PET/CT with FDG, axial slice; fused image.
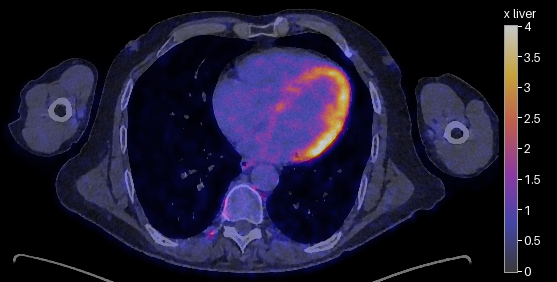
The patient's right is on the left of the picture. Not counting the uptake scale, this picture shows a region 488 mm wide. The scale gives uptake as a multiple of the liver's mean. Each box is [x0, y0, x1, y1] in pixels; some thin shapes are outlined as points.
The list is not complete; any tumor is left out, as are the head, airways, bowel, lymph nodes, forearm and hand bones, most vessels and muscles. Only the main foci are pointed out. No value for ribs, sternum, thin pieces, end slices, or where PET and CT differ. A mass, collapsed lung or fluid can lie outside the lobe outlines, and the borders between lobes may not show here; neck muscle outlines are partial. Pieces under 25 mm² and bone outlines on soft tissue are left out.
The slice passes through the chest.
Left lower lobe, [268, 148, 368, 242], mean uptake 0.2 times the liver's. Right lower lobe [128, 132, 241, 237]: mean uptake 0.2 times the liver's. Right middle lobe, [128, 36, 251, 139], mean uptake 0.1 times the liver's. Left upper lobe outline 306,32 330,37 353,63 367,86 373,105 370,153 350,147 329,147 348,121 354,88 342,63 324,51 277,42 282,37: mean uptake 0.2 times the liver's. Myocardium, outline 324,60 337,64 349,81 349,111 335,139 323,151 312,157 299,157 295,150 314,146 335,122 342,100 338,76 331,69 319,69 304,81 289,102 267,115 265,110 301,70, mean uptake 2.6 times the liver's. The left atrium is at [242, 124, 294, 159], mean uptake 1.0 times the liver's. Right atrium [211, 76, 263, 139]: mean uptake 0.9 times the liver's. Left ventricle [267, 69, 341, 149]: mean uptake 1.3 times the liver's. Right ventricle [239, 49, 323, 109]: mean uptake 0.9 times the liver's. Aorta [251, 165, 278, 190]: mean uptake 0.8 times the liver's. Left deep back muscles, [247, 241, 297, 262], mean uptake 0.4 times the liver's. Right deep back muscles, [190, 240, 237, 259], mean uptake 0.3 times the liver's. The left humerus is at [444, 122, 470, 144], mean uptake 0.3 times the liver's. Right humerus [48, 97, 72, 121]: mean uptake 0.2 times the liver's. Sternum: [245, 23, 277, 36]. Vertebrae (parts of two levels) [223, 185, 262, 223] and [226, 226, 235, 231] and [249, 229, 259, 233] and [223, 231, 261, 253]: mean uptake 0.8 times the liver's. Right ribs: [158, 40, 172, 52] and [121, 80, 132, 108] and [119, 126, 126, 152] and [125, 169, 133, 200] and [145, 224, 177, 245]. The left ribs are at [338, 40, 351, 55] and [368, 81, 380, 112] and [372, 135, 378, 162] and [358, 176, 366, 208] and [303, 232, 341, 252].